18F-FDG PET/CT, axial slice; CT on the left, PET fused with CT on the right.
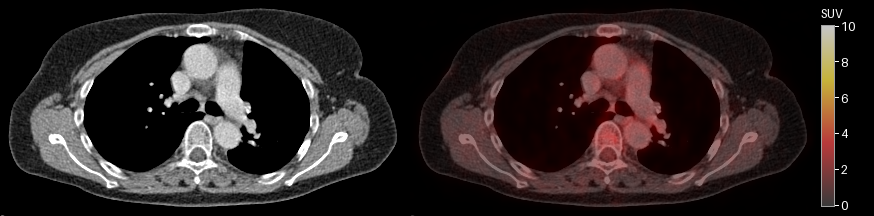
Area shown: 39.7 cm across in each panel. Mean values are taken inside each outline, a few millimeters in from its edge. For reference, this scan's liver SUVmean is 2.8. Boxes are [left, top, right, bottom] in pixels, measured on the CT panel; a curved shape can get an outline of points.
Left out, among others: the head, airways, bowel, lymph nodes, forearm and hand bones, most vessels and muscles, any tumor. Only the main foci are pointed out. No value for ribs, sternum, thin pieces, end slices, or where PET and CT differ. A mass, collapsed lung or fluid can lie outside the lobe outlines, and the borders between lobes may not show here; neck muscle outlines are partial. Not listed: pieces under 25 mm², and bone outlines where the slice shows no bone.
Chest.
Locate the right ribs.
At [80, 81, 91, 97] and [76, 110, 82, 126] and [82, 136, 91, 152] and [102, 162, 125, 178].
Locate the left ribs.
At [302, 79, 313, 97] and [310, 116, 318, 132] and [297, 141, 309, 160] and [259, 173, 282, 183].
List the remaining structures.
Left deep back muscles: [202, 170, 228, 187]; SUVmean 0.6
Left scapula: outline 338,132 344,132 346,138 335,142 328,153 316,165 298,175 289,184 287,181 309,167 327,151 334,135
Vertebrae (parts of two levels): outline 196,121 207,125 212,136 210,160 222,165 224,171 215,166 205,167 198,174 187,166 176,166 168,171 169,164 185,157 186,130 and [194, 176, 198, 183]; SUVmean 2.6
Left lower lobe: [228, 133, 290, 174]; SUVmean 0.5, well below the liver
Aorta: [183, 44, 216, 78] and [214, 121, 241, 149]; SUVmean 1.6, below the liver
Right lower lobe: outline 194,113 201,113 201,117 188,122 178,146 159,163 165,155 166,142 173,128
Right upper lobe: [85, 38, 205, 171]; SUVmean 0.4, well below the liver
Right scapula: outline 52,134 58,134 63,138 68,150 80,163 115,183 108,186 101,176 78,164 61,143 52,143 50,141 49,136
Sternum: [188, 24, 211, 36]
Right deep back muscles: [163, 168, 192, 186]; SUVmean 1.0
Left upper lobe: [240, 42, 309, 158]; SUVmean 0.4, well below the liver
Pulmonary artery: [216, 65, 255, 129]; SUVmean 1.6, below the liver